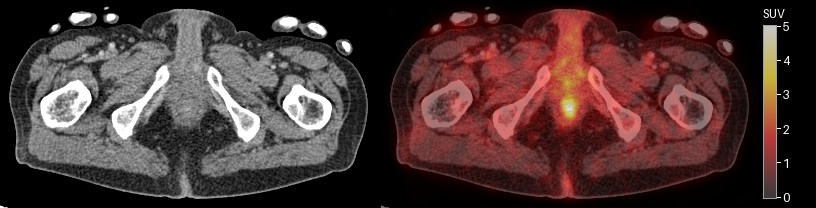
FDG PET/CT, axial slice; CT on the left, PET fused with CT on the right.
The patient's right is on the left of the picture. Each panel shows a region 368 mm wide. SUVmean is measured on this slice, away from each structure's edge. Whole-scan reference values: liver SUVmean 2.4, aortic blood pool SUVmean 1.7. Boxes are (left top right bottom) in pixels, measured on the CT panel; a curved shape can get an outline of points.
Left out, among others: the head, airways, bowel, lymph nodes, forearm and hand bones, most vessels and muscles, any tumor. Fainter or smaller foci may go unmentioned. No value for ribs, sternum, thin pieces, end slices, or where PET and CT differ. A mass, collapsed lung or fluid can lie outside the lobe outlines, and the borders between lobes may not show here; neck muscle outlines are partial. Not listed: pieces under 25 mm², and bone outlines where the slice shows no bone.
The slice passes through the pelvis.
[{"structure": "left gluteus maximus", "location": "(205 136 333 176)", "uptake": "mean SUV 0.8"}, {"structure": "right gluteus maximus", "location": "(31 129 164 176)", "uptake": "mean SUV 0.8"}, {"structure": "left iliopsoas muscle", "location": "(287 76 299 87)"}, {"structure": "right iliopsoas muscle", "location": "(71 66 89 81)"}, {"structure": "left ischiopubic ramus and ischium", "location": "outline 210,66 218,71 222,87 230,98 258,116 258,130 247,141 239,136 233,117 211,88 207,78", "uptake": "mean SUV 1.4"}, {"structure": "right ischiopubic ramus and ischium", "location": "outline 165,65 169,76 142,106 130,135 122,138 113,124 114,111 144,97 153,85 157,71", "uptake": "mean SUV 1.3"}, {"structure": "left femur", "location": "(283 85 331 130)", "uptake": "mean SUV 0.7"}, {"structure": "right femur", "location": "(40 80 91 127)", "uptake": "mean SUV 0.8"}]
There is also increased uptake at (183 101 192 113) (peak above the display maximum of SUV 5), outside the named organs.